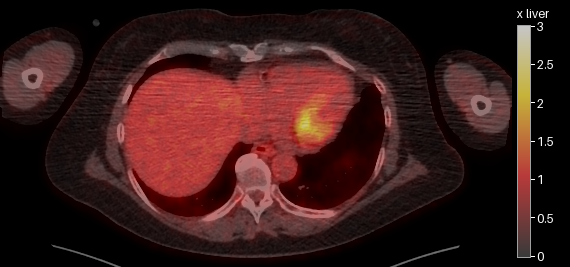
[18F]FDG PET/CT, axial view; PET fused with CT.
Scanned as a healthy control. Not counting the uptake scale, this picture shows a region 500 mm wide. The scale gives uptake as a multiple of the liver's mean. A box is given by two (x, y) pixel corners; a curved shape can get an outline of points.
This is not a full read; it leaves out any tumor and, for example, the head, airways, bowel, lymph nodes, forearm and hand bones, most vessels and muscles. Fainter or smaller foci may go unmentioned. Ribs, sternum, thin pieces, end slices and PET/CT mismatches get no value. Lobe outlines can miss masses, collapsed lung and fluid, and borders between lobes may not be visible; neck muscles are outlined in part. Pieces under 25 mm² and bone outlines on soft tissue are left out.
Level of the lung bases and upper abdomen.
| Structure | Location | Uptake |
|---|---|---|
| liver | (126, 70)-(238, 194) | mean uptake on this slice 1.0 times the whole liver's mean |
| lower lobe of the left lung | (279, 129)-(380, 209) | about 0.3 x liver |
| lower lobe of the right lung | outline (239, 142) (251, 144) (251, 148) (235, 159) (231, 194) (225, 203) (205, 214) (179, 215) (166, 211) (147, 197) (136, 178) (137, 175) (144, 184) (163, 195) (192, 195) (215, 177) (230, 150) | about 0.4 x liver |
| middle lobe of the right lung | outline (178, 55) (205, 56) (212, 62) (208, 69) (161, 69) (136, 86) (152, 64) | - |
| upper lobe of the left lung | (347, 86)-(384, 140) | about 0.2 x liver |
| heart muscle | (291, 74)-(351, 144) | about 1.4 x liver |
| right atrium | (251, 97)-(274, 127) | about 0.9 x liver |
| left ventricle | (309, 85)-(339, 126) | - |
| right ventricle | (260, 62)-(339, 115) | about 0.8 x liver |
| aorta | (272, 155)-(297, 181) | about 0.8 x liver |
| IVC | (235, 122)-(263, 141) | about 0.8 x liver |
| left paraspinal muscles | (261, 210)-(308, 232) | about 0.3 x liver |
| right paraspinal muscles | (208, 211)-(253, 236) | about 0.3 x liver |
| left humerus | (471, 95)-(491, 115) | about 0.3 x liver |
| right humerus | (22, 68)-(42, 88) | about 0.3 x liver |
| sternum | (240, 45)-(263, 61) | - |
| vertebrae (parts of two levels) | outline (244, 154) (256, 154) (256, 158) (267, 165) (270, 171) (270, 204) (260, 204) (264, 193) (258, 187) (266, 183) (261, 171) (257, 167) (243, 169) (240, 164) (235, 169) (237, 160) and (241, 194)-(253, 206) and (244, 205)-(267, 223) | - |
| right ribs | (149, 50)-(165, 63) and (123, 85)-(131, 103) and (118, 124)-(123, 143) and (127, 170)-(154, 209) and outline (237, 187) (241, 191) (241, 197) (226, 213) (214, 220) (201, 220) (222, 207) (233, 196) | - |
| left ribs | (331, 53)-(353, 69) and (374, 77)-(384, 92) and (385, 107)-(390, 124) and (375, 148)-(384, 175) and outline (274, 186) (289, 202) (298, 207) (337, 212) (331, 216) (306, 216) (288, 211) (273, 197) | - |